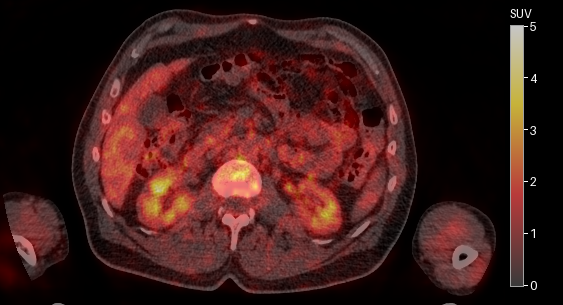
PET/CT with FDG, transverse slice; PET fused with CT.
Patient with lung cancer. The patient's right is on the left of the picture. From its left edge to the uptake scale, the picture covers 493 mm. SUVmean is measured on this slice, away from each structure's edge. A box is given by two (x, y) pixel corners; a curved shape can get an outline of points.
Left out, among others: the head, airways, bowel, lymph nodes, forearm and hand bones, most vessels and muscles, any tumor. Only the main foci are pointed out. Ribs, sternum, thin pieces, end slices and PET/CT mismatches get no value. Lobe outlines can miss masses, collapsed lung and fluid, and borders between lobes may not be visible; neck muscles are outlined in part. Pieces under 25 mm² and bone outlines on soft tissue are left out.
Abdomen.
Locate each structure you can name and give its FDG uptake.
[{"structure": "gallbladder", "location": "(137, 94)-(166, 126)", "uptake": "SUVmean 0.6"}, {"structure": "left kidney", "location": "(292, 180)-(340, 233)", "uptake": "SUVmean 2.4"}, {"structure": "right kidney", "location": "(137, 169)-(193, 226)", "uptake": "SUVmean 2.6"}, {"structure": "liver", "location": "outline (180, 58) (191, 58) (191, 62) (171, 71) (165, 83) (137, 103) (136, 116) (145, 137) (133, 176) (117, 208) (107, 199) (101, 180) (103, 141) (109, 124) (124, 95) (149, 67) (157, 63) (166, 66)", "uptake": "SUVmean 1.8"}, {"structure": "pancreas", "location": "(200, 117)-(243, 146)", "uptake": "SUVmean 1.5"}, {"structure": "spleen", "location": "(351, 167)-(384, 219)", "uptake": "SUVmean 1.3"}, {"structure": "aorta", "location": "(238, 135)-(259, 159)", "uptake": "SUVmean 1.4"}, {"structure": "inferior vena cava", "location": "(208, 146)-(222, 157)"}, {"structure": "left deep back muscles", "location": "(241, 224)-(313, 276)", "uptake": "SUVmean 0.7"}, {"structure": "right deep back muscles", "location": "(151, 224)-(227, 270)", "uptake": "SUVmean 0.7"}, {"structure": "left psoas", "location": "(261, 177)-(285, 213)", "uptake": "SUVmean 0.8"}, {"structure": "right psoas", "location": "(194, 180)-(211, 210)", "uptake": "SUVmean 0.8"}, {"structure": "left humerus", "location": "(453, 245)-(477, 268)", "uptake": "SUVmean 0.3"}, {"structure": "right humerus", "location": "(13, 235)-(35, 265)", "uptake": "SUVmean 0.8"}, {"structure": "vertebrae (parts of two levels)", "location": "(212, 160)-(260, 197) and (218, 207)-(222, 214) and (249, 209)-(254, 222) and (223, 214)-(248, 250)", "uptake": "SUVmean 2.5"}, {"structure": "right ribs", "location": "(111, 80)-(119, 96) and (103, 109)-(110, 122) and (94, 147)-(97, 160) and (101, 198)-(111, 214) and (140, 227)-(151, 233)"}, {"structure": "left ribs", "location": "(389, 104)-(396, 123) and (388, 141)-(394, 153) and (389, 177)-(394, 190) and (352, 221)-(368, 236) and (314, 240)-(331, 243)"}]
Increased uptake in or close to the right kidney lies at (156, 186)-(161, 191); peak SUV 4.4 in this picture.